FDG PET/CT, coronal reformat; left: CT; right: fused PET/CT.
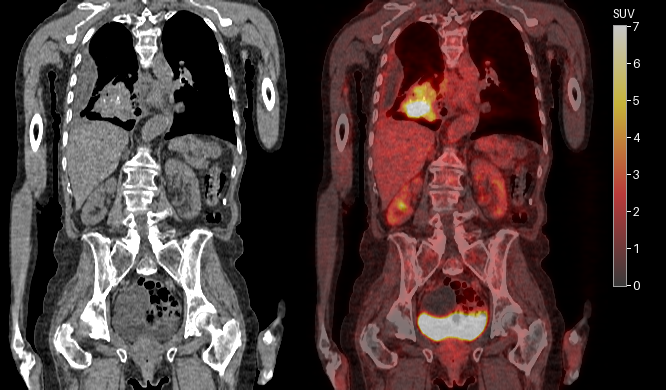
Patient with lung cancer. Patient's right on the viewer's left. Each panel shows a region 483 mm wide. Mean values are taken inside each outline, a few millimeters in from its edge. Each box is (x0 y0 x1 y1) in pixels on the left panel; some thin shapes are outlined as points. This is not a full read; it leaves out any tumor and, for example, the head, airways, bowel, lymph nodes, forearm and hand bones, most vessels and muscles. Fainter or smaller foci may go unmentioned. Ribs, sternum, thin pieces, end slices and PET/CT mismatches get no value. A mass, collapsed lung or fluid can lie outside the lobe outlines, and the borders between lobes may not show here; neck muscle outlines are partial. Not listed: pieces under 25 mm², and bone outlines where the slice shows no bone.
The plane lies in the middle of the trunk.
Urinary bladder, (112 311 170 338), peak above SUV 7, the top of the scale. Left kidney (165 157 199 218): SUVmean 2.3, above the liver. Right kidney (81 176 116 224): SUVmean 2.7, above the liver. The liver is at (66 122 127 207), SUVmean 2.0. The left lower lobe is at (165 62 235 141) and (162 28 181 78), SUVmean 0.5, well below the liver. Right lower lobe, outline 134,60 136,60 136,80 131,84 132,91 121,80 115,83 109,80 101,89 97,90 98,96 89,111 98,112 101,118 117,118 121,122 134,120 131,128 123,128 106,119 88,119 85,115 80,115 80,112 87,106 90,97 94,96 92,92 96,87 98,78 97,66 99,69 128,66 and (134 109 139 113), SUVmean 1.0, below the liver. The left upper lobe is at (165 11 226 80), SUVmean 0.5, well below the liver. Right upper lobe, (88 22 134 68), SUVmean 0.7, well below the liver. Pancreas (188 157 207 168): SUVmean 1.6, below the liver. Stomach, (170 133 220 156), SUVmean 1.7, similar to the liver. Aorta (142 116 169 140) and (153 54 172 81): SUVmean 2.0, similar to the liver. The portal and splenic vein is at (185 157 192 160). Pulmonary artery: (185 71 189 78). The left deep back muscles are at (148 0 164 12), SUVmean 1.1. Right deep back muscles (124 0 142 14): SUVmean 0.9. Left gluteus maximus at (231 296 234 303). Right gluteus maximus: (57 283 71 308). Left gluteus medius, (201 244 234 314), SUVmean 0.8. The right gluteus medius is at outline 85,242 91,246 93,270 91,282 85,293 76,300 66,320 60,323 60,309 74,290 82,246, SUVmean 0.8. Left gluteus minimus, outline 203,285 222,307 224,311 223,316 220,316 217,309 207,299 203,290, SUVmean 0.9. The right gluteus minimus is at (72 302 86 321). Left psoas (158 178 169 207): SUVmean 0.8. Right psoas, (109 189 122 220), SUVmean 0.8. Left ilium and acetabulum, (180 229 214 338), SUVmean 1.1. Left inferior pubic (ischiopubic) ramus: (167 347 176 361). Right ilium and acetabulum, (81 232 113 340), SUVmean 1.0. The right inferior pubic (ischiopubic) ramus and ischium are at (116 349 125 361). Sacrum (153 240 183 280) and (109 242 136 284) and (137 259 155 275): SUVmean 1.3. Left femur, (195 313 240 376), SUVmean 0.6. The right femur is at (54 324 90 368), SUVmean 0.5. The left humerus is at (262 79 274 110), SUVmean 0.6. Right humerus (29 112 41 151): SUVmean 0.5. Left scapula outline 190,0 195,4 203,2 207,6 214,7 220,18 230,19 230,23 228,25 221,25 216,12 211,8 198,8 198,6 193,5: SUVmean 0.8. Right scapula, outline 81,4 91,4 92,6 103,6 106,4 106,6 77,26 75,38 70,44 67,42 67,36 73,34 76,24 84,21 87,15 90,15 92,12 88,8 80,8 78,6, SUVmean 0.7. Vertebrae (parts of 10 levels), (141 0 145 3) and (142 9 150 16) and (149 11 164 23) and (127 15 144 25) and (137 32 155 48) and (137 49 155 63) and (129 148 155 166) and (124 169 155 188) and (124 191 152 209) and (147 210 169 230) and (121 214 134 228) and outline 153,225 156,225 156,226 157,227 157,230 159,232 167,232 168,231 174,231 173,232 173,233 172,233 172,232 171,231 170,231 169,232 169,235 165,235 164,236 164,237 157,237 156,238 156,241 155,242 155,243 154,243 153,244 153,245 153,244 152,243 151,243 151,242 150,241 149,241 149,238 148,237 148,234 149,233 149,231 150,231 151,230 151,227 152,227 153,226 and (123 229 139 245), SUVmean 1.7. Right ribs: (112 15 128 21) and (83 28 94 42) and (132 28 137 36) and (74 54 80 66) and (71 75 75 85) and (68 92 72 102) and (67 109 71 123) and (63 131 66 145) and (62 156 65 168) and (67 182 70 192). Left ribs at (164 11 175 20) and (203 19 214 29) and (157 28 159 35) and (218 43 224 53) and (225 64 230 76) and (229 88 233 98) and (233 111 238 123) and (236 137 240 151) and (231 165 234 175).
On PET there is increased uptake at (111 311 180 340), in or next to the urinary bladder (peak above SUV 7, the top of the scale). On PET there is increased uptake at (92 202 98 209), in or next to the right kidney (peak SUV 5.9 in this picture).
Increased uptake in the chest, right of the midline, next to the right lower lobe covers (94 79 141 121) (peak above SUV 7, the top of the scale).
Further areas of uptake in the abdomen or pelvis: (176 311 180 314); peak SUV 5.7 in this picture.